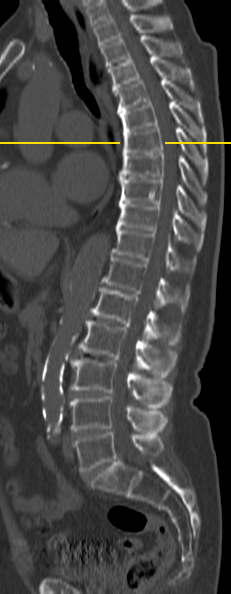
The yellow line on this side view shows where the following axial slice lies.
Level: T7.
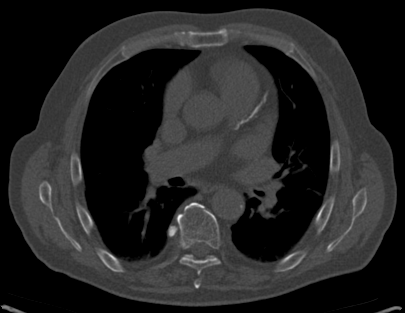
Axial CT, bone window.
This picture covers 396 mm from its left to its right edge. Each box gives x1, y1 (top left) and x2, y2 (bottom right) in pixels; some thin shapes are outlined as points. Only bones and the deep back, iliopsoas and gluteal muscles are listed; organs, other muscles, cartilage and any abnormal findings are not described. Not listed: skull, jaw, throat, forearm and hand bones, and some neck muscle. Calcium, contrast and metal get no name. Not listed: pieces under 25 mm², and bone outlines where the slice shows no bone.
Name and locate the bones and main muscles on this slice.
Labeled structures:
Part of T6: x1=194 y1=279 x2=200 y2=287
T7 vertebra: x1=177 y1=202 x2=219 y2=247 and x1=180 y1=256 x2=220 y2=273
Left 4th rib: x1=298 y1=57 x2=316 y2=78
Left 5th rib: x1=331 y1=144 x2=339 y2=173
Left 6th rib: x1=315 y1=197 x2=333 y2=233
Left 7th rib: x1=275 y1=251 x2=303 y2=270
Right 4th rib: x1=86 y1=55 x2=121 y2=100
Right 5th rib: x1=70 y1=154 x2=80 y2=186
Right 6th rib: x1=77 y1=205 x2=92 y2=233
Right 7th rib: x1=98 y1=250 x2=123 y2=272
Sternum: x1=186 y1=30 x2=227 y2=47
Left scapula: outline 362,189 366,192 363,211 354,219 351,229 331,250 327,251 328,245 351,224 352,200
Right scapula: outline 43,182 48,183 51,188 53,215 58,217 63,229 80,246 81,250 78,250 65,236 53,217 51,210 39,199 39,186
Left deep back muscles: x1=204 y1=268 x2=248 y2=286
Right deep back muscles: x1=154 y1=267 x2=191 y2=286